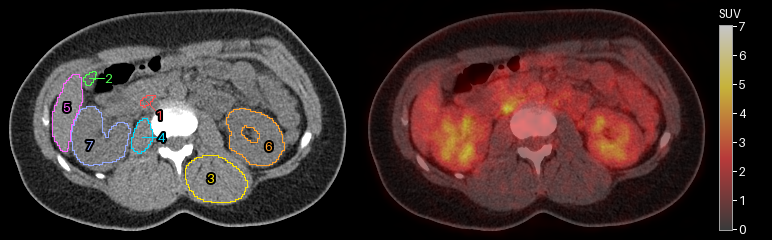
[18F]FDG PET/CT, transverse slice; left: CT; right: fused PET/CT.
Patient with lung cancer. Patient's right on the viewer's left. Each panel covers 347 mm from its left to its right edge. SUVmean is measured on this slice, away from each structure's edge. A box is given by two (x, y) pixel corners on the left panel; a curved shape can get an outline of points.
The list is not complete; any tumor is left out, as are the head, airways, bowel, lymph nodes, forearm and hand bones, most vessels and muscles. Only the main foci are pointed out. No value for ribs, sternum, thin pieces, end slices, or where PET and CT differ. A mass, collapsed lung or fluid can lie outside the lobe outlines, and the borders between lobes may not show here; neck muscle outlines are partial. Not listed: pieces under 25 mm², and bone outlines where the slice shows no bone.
Abdominal level.
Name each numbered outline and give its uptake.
1: inferior vena cava
2: gallbladder
3: left deep back muscles, SUVmean 0.7
4: right psoas, SUVmean 1.3
5: liver, SUVmean 2.2
6: left kidney, SUVmean 3.0
7: right kidney, SUVmean 3.3
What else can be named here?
Aorta: (169, 82)-(185, 99); SUVmean 2.6
Right deep back muscles: (111, 162)-(176, 207); SUVmean 0.7
Left psoas: (199, 114)-(221, 145); SUVmean 0.8
Vertebra: (151, 111)-(196, 137) and outline (185, 146) (192, 146) (192, 150) (190, 153) (185, 154) (179, 163) (179, 173) (173, 158) (163, 156) (160, 153) (160, 149) (167, 148) (173, 152) (178, 152)
Right rib: (57, 155)-(68, 170)
Left rib: (302, 132)-(310, 145)
On PET there is increased uptake at (238, 120)-(243, 126) and (242, 144)-(255, 149), in or next to the left kidney (brightest of these: peak SUV 4.3 in this picture). Increased uptake in or close to the right kidney lies at (88, 126)-(97, 149), (101, 144)-(112, 160) and (104, 119)-(110, 132); brightest of these: peak SUV 5.0 in this picture.
There is increased uptake at (144, 104)-(153, 112) (peak SUV 5.5 in this picture).